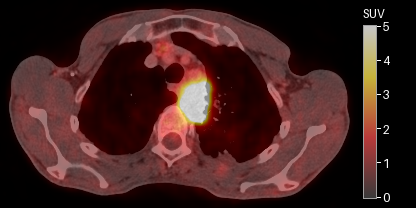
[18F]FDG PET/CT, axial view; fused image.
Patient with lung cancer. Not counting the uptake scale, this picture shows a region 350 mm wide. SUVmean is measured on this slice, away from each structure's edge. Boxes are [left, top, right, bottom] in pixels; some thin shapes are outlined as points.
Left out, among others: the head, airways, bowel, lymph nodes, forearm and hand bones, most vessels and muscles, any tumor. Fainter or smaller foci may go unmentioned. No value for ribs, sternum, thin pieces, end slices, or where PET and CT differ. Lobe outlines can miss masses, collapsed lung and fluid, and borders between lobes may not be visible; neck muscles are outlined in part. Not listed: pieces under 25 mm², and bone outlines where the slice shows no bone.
Thoracic level.
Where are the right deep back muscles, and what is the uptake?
At [135, 155, 165, 176]; SUVmean 0.7.
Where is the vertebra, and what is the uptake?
At [152, 106, 189, 165]; SUVmean 1.7.
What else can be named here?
Right ribs: [120, 26, 137, 44] and [75, 82, 89, 101] and [72, 117, 77, 131] and [81, 143, 97, 156]
Left ribs: [226, 28, 243, 50] and [267, 83, 282, 107] and [280, 122, 288, 138] and [190, 126, 193, 135] and [258, 145, 277, 162]
Right scapula: outline 33,107 45,111 49,135 64,158 89,163 90,166 98,165 105,186 89,177 88,172 78,170 73,173 67,169 59,178 48,171 57,162 57,154 41,121 30,114 29,109; SUVmean 0.8
Sternum: [149, 15, 213, 38]
Right upper lobe: [78, 43, 175, 153]; SUVmean 0.5
Left deep back muscles: [173, 157, 203, 176]; SUVmean 0.8
Left scapula: outline 315,125 325,128 308,141 287,173 296,186 280,189 269,183 268,186 249,186 241,190 241,184 248,180 270,178 278,173 300,152 308,128; SUVmean 0.9
Left upper lobe: [172, 32, 279, 161]; SUVmean 0.6
A focus of increased uptake lies in the chest, left of the midline, next to the left upper lobe and the spine, at [177, 77, 212, 124]; peak above SUV 5, the top of the scale.